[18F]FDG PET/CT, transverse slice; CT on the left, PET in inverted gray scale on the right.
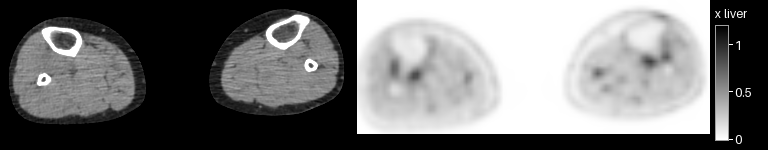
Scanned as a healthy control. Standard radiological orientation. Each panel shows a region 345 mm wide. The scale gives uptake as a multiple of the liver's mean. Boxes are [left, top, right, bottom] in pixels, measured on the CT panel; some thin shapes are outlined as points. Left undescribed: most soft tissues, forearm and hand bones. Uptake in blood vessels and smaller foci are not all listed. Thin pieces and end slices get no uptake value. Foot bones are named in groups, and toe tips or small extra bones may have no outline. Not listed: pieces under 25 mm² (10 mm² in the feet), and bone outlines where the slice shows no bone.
The slice passes through the lower legs.
| Structure | Location | Uptake |
|---|---|---|
| left fibula | [305, 59, 316, 71] | - |
| right fibula | [37, 73, 50, 85] | - |
| left tibia | [266, 14, 308, 49] | mean uptake 0.1 times the liver's |
| right tibia | [42, 27, 81, 56] | mean uptake 0.2 times the liver's |